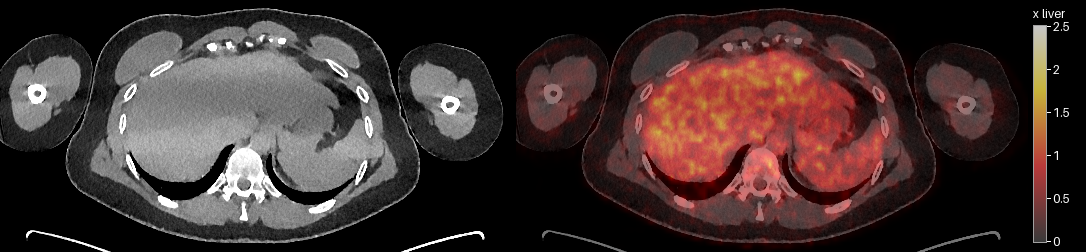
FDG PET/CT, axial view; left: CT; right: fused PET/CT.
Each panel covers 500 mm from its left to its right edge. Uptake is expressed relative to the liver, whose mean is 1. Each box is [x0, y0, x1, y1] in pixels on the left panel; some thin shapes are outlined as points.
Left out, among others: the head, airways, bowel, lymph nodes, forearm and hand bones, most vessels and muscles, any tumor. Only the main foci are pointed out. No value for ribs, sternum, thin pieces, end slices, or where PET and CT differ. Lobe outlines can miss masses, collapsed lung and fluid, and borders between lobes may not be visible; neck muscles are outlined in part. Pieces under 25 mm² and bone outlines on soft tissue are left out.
Lower chest and upper abdomen.
Anatomy and uptake:
- Liver: [127, 51, 337, 182]; here 1.0 times the whole liver's mean
- Left lower lobe: outline 267,162 278,181 285,188 299,194 323,194 343,188 323,202 299,202 282,193 273,184
- Right lower lobe: outline 227,148 225,164 214,182 200,193 182,199 158,193 136,168 158,182 194,185 212,173
- Spleen: [278, 120, 366, 191]; mean uptake 0.8 times the liver's
- Stomach: [269, 100, 334, 153]; mean uptake 0.8 times the liver's
- Aorta: [250, 132, 271, 151]; mean uptake 0.8 times the liver's
- Inferior vena cava: [227, 125, 238, 136]
- Left deep back muscles: [249, 200, 305, 226]; mean uptake 0.2 times the liver's
- Right deep back muscles: [184, 197, 239, 220]; mean uptake 0.2 times the liver's
- Left humerus: [442, 96, 460, 113]; mean uptake 0.3 times the liver's
- Right humerus: [27, 83, 45, 104]; mean uptake 0.2 times the liver's
- Vertebrae (parts of two levels): [221, 148, 266, 202] and [241, 209, 246, 219]; mean uptake 0.8 times the liver's
- Right ribs: [151, 61, 171, 76] and [124, 84, 136, 100] and [120, 115, 125, 132] and [126, 155, 137, 177] and [207, 174, 225, 193] and [158, 195, 177, 206]
- Left ribs: [328, 60, 347, 77] and [357, 86, 368, 102] and [365, 117, 371, 137] and [355, 161, 367, 183] and [263, 177, 280, 196] and [309, 200, 334, 213]